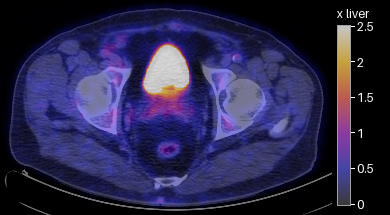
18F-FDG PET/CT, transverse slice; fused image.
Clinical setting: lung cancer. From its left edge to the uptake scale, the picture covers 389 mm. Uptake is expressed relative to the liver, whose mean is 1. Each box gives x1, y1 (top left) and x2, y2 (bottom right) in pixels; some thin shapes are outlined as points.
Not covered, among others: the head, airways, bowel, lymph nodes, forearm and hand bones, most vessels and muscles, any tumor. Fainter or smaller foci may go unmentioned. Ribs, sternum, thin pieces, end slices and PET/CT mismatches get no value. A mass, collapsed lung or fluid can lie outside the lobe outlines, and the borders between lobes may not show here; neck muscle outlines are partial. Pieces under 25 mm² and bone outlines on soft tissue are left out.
The slice passes through the pelvis.
Urinary bladder, x1=142 y1=42 x2=190 y2=101, peak over 2.5 x liver, where the scale ends. Left femoral artery at x1=232 y1=54 x2=241 y2=62. Right external iliac or femoral artery at x1=99 y1=50 x2=110 y2=57. Left femoral vein at x1=220 y1=56 x2=230 y2=66. Right external iliac or femoral vein: x1=110 y1=54 x2=121 y2=64. Left gluteus maximus, x1=184 y1=140 x2=292 y2=191, mean uptake 0.3 times the liver's. Right gluteus maximus, x1=37 y1=129 x2=145 y2=190, mean uptake 0.3 times the liver's. The left gluteus medius is at x1=284 y1=82 x2=306 y2=127, mean uptake 0.3 times the liver's. Right gluteus medius, x1=24 y1=71 x2=58 y2=128, mean uptake 0.4 times the liver's. The left gluteus minimus is at x1=273 y1=86 x2=283 y2=115. Right gluteus minimus, x1=53 y1=89 x2=81 y2=120, mean uptake 0.4 times the liver's. Left iliopsoas x1=240 y1=58 x2=267 y2=77: mean uptake 0.3 times the liver's. The right iliopsoas is at x1=74 y1=52 x2=103 y2=70, mean uptake 0.4 times the liver's. Left hip bone around the acetabulum, x1=204 y1=68 x2=251 y2=139, mean uptake 0.6 times the liver's. The right hip bone around the acetabulum is at x1=80 y1=67 x2=129 y2=133, mean uptake 0.5 times the liver's. Coccyx or lowest sacrum: x1=149 y1=175 x2=185 y2=187. Left femur x1=223 y1=78 x2=265 y2=121 and x1=273 y1=120 x2=284 y2=132: mean uptake 0.2 times the liver's. The right femur is at x1=75 y1=75 x2=111 y2=112, mean uptake 0.2 times the liver's.